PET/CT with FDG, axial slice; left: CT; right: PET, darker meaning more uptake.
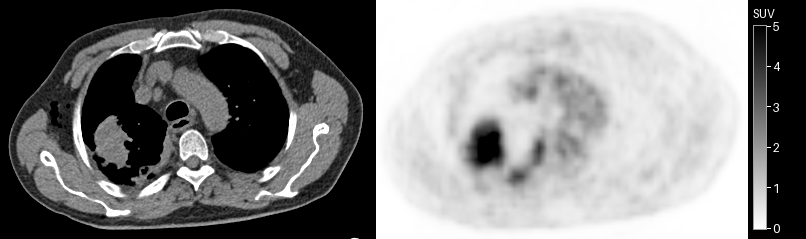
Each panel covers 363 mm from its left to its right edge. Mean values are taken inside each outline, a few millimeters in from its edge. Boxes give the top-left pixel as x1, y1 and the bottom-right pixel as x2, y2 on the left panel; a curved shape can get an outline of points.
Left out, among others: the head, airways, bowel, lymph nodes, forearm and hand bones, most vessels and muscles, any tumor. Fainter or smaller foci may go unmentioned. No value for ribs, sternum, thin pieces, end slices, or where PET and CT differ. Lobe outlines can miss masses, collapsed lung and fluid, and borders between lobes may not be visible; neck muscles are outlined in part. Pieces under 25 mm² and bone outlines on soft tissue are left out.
Chest.
Left lower lobe: x1=221 y1=158 x2=264 y2=172. Left upper lobe x1=201 y1=44 x2=287 y2=163: SUVmean 0.5. The right upper lobe is at x1=82 y1=54 x2=166 y2=166 and x1=107 y1=171 x2=129 y2=183, SUVmean 0.5. Aorta x1=175 y1=73 x2=227 y2=129: SUVmean 1.9. Left deep back muscles, x1=201 y1=176 x2=229 y2=198, SUVmean 0.7. The right deep back muscles are at x1=161 y1=179 x2=192 y2=203, SUVmean 0.9. The left scapula is at outline 321,123 326,124 328,130 317,136 316,153 291,183 290,189 295,193 290,196 265,194 257,197 260,191 272,194 281,191 300,170 315,149 313,129. Right scapula: outline 44,151 54,158 58,173 69,189 99,200 111,209 128,211 108,215 99,202 66,189 59,181 55,170 42,162 40,155. The sternum is at x1=156 y1=30 x2=200 y2=51. The vertebra is at x1=179 y1=130 x2=207 y2=160 and x1=178 y1=167 x2=214 y2=189, SUVmean 2.0. Right ribs at x1=108 y1=46 x2=130 y2=58 and outline 76,111 80,116 81,140 90,167 82,158 81,151 74,140 73,128 and x1=141 y1=174 x2=169 y2=195 and x1=99 y1=182 x2=124 y2=197. Left ribs: x1=222 y1=33 x2=266 y2=63 and x1=285 y1=114 x2=295 y2=149 and x1=259 y1=167 x2=278 y2=181.
A focus of increased uptake lies in the chest, right of the midline, next to the right upper lobe, at x1=91 y1=122 x2=127 y2=168; peak above SUV 5, the top of the scale. There is a focus of increased uptake in the chest, right of the midline, next to the right upper lobe (peak SUV 3.9 in this picture), at x1=158 y1=141 x2=167 y2=163. There is a focus of increased uptake in the chest, right of the midline (peak SUV 3.7 in this picture), at x1=134 y1=171 x2=149 y2=182.